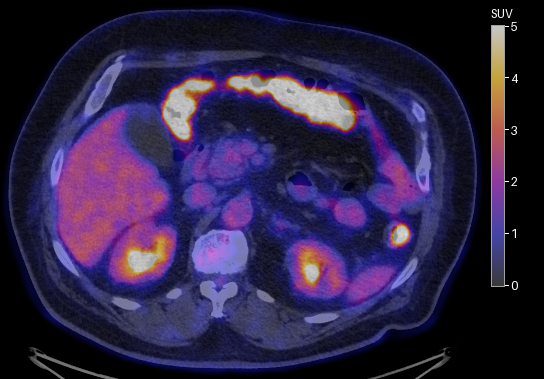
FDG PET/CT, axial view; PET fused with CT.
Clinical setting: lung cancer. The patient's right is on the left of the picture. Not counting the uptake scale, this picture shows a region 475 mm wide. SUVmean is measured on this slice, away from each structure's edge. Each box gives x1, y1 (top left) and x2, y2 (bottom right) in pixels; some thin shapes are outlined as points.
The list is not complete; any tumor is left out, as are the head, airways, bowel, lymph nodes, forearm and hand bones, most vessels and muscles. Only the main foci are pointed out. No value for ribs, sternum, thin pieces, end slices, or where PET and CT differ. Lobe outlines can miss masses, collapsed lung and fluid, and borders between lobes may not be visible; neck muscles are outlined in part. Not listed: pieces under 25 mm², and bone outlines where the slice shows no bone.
The slice passes through the abdomen.
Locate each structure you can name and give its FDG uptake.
Left adrenal gland at x1=272 y1=216 x2=294 y2=227. The gallbladder is at x1=122 y1=103 x2=171 y2=167, SUVmean 0.4, well below the liver. The left kidney is at x1=284 y1=239 x2=346 y2=298, SUVmean 2.4, similar to the liver. The right kidney is at x1=108 y1=222 x2=175 y2=283, SUVmean 3.7, above the liver. The liver is at x1=58 y1=105 x2=169 y2=266, SUVmean 2.3. Pancreas x1=208 y1=139 x2=241 y2=178: SUVmean 1.4, below the liver. Spleen x1=347 y1=265 x2=392 y2=300: SUVmean 1.9, below the liver. The aorta is at x1=222 y1=196 x2=252 y2=226, SUVmean 1.7, below the liver. Inferior vena cava, x1=182 y1=184 x2=215 y2=207, SUVmean 1.6, below the liver. Left deep back muscles x1=226 y1=297 x2=301 y2=345: SUVmean 0.4. Right deep back muscles, x1=133 y1=296 x2=209 y2=340, SUVmean 0.5. Vertebrae (parts of two levels) x1=193 y1=230 x2=247 y2=271 and x1=201 y1=282 x2=212 y2=290 and x1=226 y1=283 x2=236 y2=292 and x1=203 y1=288 x2=231 y2=316: SUVmean 1.1. Right ribs at x1=84 y1=96 x2=98 y2=115 and x1=51 y1=149 x2=61 y2=185 and x1=54 y1=243 x2=77 y2=275 and x1=167 y1=289 x2=180 y2=297 and x1=113 y1=299 x2=138 y2=308. Left ribs: x1=416 y1=157 x2=429 y2=191 and x1=392 y1=259 x2=416 y2=287 and x1=257 y1=291 x2=273 y2=301 and x1=305 y1=315 x2=336 y2=322.
Increased uptake in or close to the left kidney lies at x1=303 y1=262 x2=318 y2=282; peak above SUV 5, the top of the scale. On PET there is increased uptake at x1=127 y1=247 x2=162 y2=272, in or next to the right kidney (peak above SUV 5, the top of the scale).
There is also increased uptake at x1=228 y1=75 x2=353 y2=129 and x1=392 y1=226 x2=407 y2=243 (brightest of these: peak above SUV 5, the top of the scale), outside the named organs. Uptake is also increased at x1=163 y1=80 x2=211 y2=139 (peak above SUV 5, the top of the scale).